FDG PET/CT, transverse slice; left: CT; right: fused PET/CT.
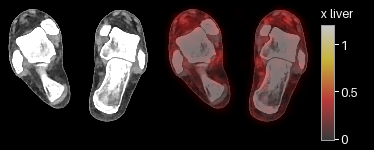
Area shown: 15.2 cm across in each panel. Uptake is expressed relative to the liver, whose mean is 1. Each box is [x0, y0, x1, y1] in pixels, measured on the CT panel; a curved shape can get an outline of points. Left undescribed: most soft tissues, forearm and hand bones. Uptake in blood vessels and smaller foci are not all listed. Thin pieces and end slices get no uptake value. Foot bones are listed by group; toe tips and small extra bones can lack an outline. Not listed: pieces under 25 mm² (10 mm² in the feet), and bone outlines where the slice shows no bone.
The slice passes through the ankles or feet.
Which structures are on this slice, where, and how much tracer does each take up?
On this slice:
- Left fibula: [136, 50, 144, 67]
- Right fibula: [12, 48, 25, 72]
- Left tibia: [99, 25, 111, 35]
- Right tibia: [38, 19, 57, 38]
- Left tarsal bones: [93, 27, 138, 113]; mean uptake 0.1 times the liver's
- Right tarsal bones: [16, 27, 54, 69] and [43, 77, 63, 101]; mean uptake 0.1 times the liver's